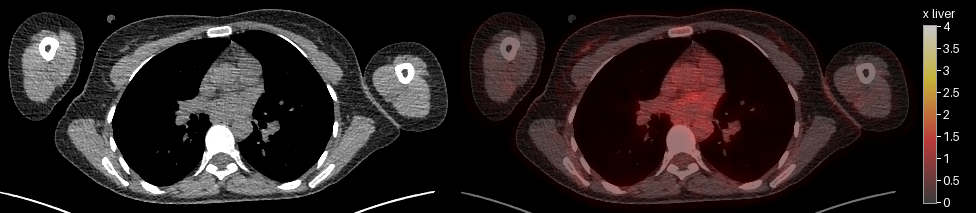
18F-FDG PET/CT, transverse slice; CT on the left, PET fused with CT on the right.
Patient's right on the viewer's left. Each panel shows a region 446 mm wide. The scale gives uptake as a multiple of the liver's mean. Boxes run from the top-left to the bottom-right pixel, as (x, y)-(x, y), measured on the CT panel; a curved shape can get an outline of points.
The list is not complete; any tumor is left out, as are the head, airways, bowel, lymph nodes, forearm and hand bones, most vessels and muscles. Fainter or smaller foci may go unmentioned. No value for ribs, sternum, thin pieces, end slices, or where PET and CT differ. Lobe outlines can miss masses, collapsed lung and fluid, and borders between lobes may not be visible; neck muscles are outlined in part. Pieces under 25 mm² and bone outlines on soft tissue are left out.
The slice passes through the chest.
Left lower lobe, (240, 128)-(328, 182), mean uptake 0.2 times the liver's. Right lower lobe (119, 117)-(210, 185): mean uptake 0.2 times the liver's. The right middle lobe is at (140, 102)-(177, 125). Left upper lobe, (231, 31)-(333, 139), mean uptake 0.2 times the liver's. Right upper lobe, (112, 39)-(228, 145), mean uptake 0.1 times the liver's. Left atrium (210, 93)-(243, 116): mean uptake 1.0 times the liver's. Aorta, (209, 63)-(234, 88) and (232, 117)-(253, 139), mean uptake 0.9 times the liver's. The pulmonary artery is at (237, 55)-(261, 83) and (271, 126)-(278, 131), mean uptake 0.8 times the liver's. The left deep back muscles are at (227, 174)-(261, 191), mean uptake 0.3 times the liver's. Right deep back muscles, (188, 174)-(215, 191), mean uptake 0.3 times the liver's. Left humerus (395, 63)-(414, 83): mean uptake 0.2 times the liver's. Right humerus (39, 37)-(58, 60): mean uptake 0.2 times the liver's. Left scapula at (309, 164)-(333, 186). Right scapula: (102, 157)-(127, 185). The sternum is at (208, 26)-(230, 36). The vertebrae (parts of two levels) are at (205, 126)-(235, 157) and (227, 163)-(235, 168) and (207, 167)-(236, 179), mean uptake 0.6 times the liver's. Right ribs: (130, 57)-(150, 80) and (108, 106)-(115, 122) and (110, 138)-(115, 149) and (196, 154)-(208, 173) and (120, 158)-(129, 173) and (142, 181)-(163, 193). The left ribs are at (279, 35)-(306, 56) and (327, 86)-(335, 99) and (333, 123)-(336, 136) and (317, 152)-(326, 166) and (234, 152)-(245, 168) and (279, 180)-(300, 188).